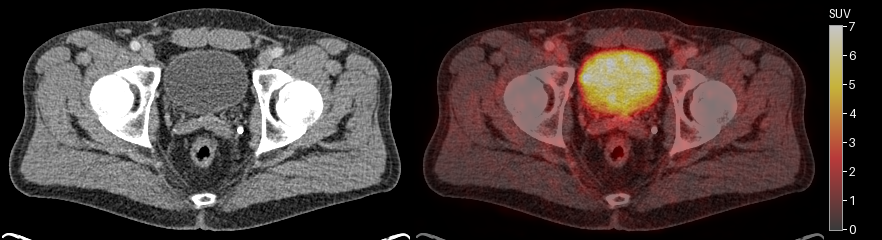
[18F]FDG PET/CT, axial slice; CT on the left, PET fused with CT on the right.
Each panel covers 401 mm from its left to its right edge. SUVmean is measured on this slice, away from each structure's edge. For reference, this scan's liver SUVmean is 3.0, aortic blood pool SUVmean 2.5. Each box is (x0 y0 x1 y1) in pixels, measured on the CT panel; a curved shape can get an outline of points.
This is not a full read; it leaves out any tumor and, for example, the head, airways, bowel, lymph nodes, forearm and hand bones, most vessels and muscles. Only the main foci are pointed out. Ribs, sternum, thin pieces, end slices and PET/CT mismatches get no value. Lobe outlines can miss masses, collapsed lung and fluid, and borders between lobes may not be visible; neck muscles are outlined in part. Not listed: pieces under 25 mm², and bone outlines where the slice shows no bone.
Pelvic level.
| Structure | Location | Uptake |
|---|---|---|
| urinary bladder | (164 50 246 112) | peak above SUV 7, the top of the scale |
| left external iliac or femoral artery | (272 47 283 57) | - |
| right external iliac or femoral artery | (130 41 140 50) | - |
| left external iliac or femoral vein | (258 50 272 67) | - |
| right external iliac or femoral vein | (140 45 154 60) | - |
| left gluteus maximus | (230 141 382 206) | SUVmean 0.6 |
| right gluteus maximus | (29 134 177 207) | SUVmean 0.6 |
| left gluteus medius | (324 91 371 150) | SUVmean 0.8 |
| right gluteus medius | (36 79 78 146) | SUVmean 0.8 |
| left gluteus minimus | outline 346,79 351,82 351,95 342,118 325,138 313,141 312,134 326,120 341,82 | SUVmean 1.0 |
| right gluteus minimus | outline 72,94 77,96 89,117 106,130 108,137 93,137 79,124 70,110 | SUVmean 1.1 |
| left iliopsoas | (280 47 328 73) | SUVmean 0.7 |
| right iliopsoas | (86 38 132 66) | SUVmean 0.7 |
| left hip bone around the acetabulum | (252 68 306 155) | SUVmean 1.1 |
| right hip bone around the acetabulum | (101 65 160 147) | SUVmean 1.0 |
| coccyx or lowest sacrum | (192 193 214 207) | - |
| left femur | (276 79 322 127) | SUVmean 0.5 |
| right femur | (89 74 133 119) | SUVmean 0.6 |